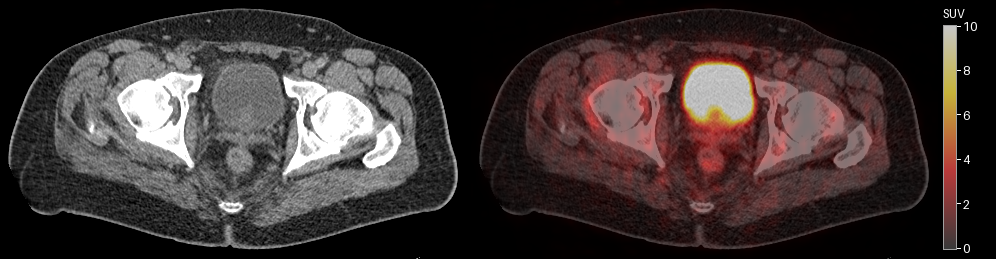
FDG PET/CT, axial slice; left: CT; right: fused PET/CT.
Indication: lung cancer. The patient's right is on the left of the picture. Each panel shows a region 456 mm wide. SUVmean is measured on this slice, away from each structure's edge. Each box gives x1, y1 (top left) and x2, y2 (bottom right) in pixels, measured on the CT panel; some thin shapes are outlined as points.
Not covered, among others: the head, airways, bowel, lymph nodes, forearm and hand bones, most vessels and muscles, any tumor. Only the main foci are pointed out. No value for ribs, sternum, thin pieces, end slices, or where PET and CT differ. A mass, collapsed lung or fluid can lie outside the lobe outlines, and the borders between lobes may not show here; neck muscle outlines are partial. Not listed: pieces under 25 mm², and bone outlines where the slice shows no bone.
The slice passes through the pelvis.
On this slice:
- Urinary bladder: x1=212 y1=62 x2=283 y2=127; peak above SUV 10, the top of the scale
- Left external iliac or femoral artery: x1=316 y1=57 x2=326 y2=67
- Right external iliac or femoral artery: x1=165 y1=52 x2=175 y2=61
- Left external iliac or femoral vein: x1=302 y1=62 x2=317 y2=76
- Right external iliac or femoral vein: x1=174 y1=55 x2=190 y2=70
- Left gluteus maximus: x1=256 y1=159 x2=412 y2=223; SUVmean 0.8
- Right gluteus maximus: outline 66,135 135,165 178,176 198,190 204,202 203,211 196,213 126,182 75,167 61,152 61,142; SUVmean 0.8
- Right gluteus medius: x1=60 y1=78 x2=91 y2=135; SUVmean 1.0
- Right gluteus minimus: x1=91 y1=110 x2=96 y2=121
- Left iliopsoas: x1=324 y1=62 x2=358 y2=88; SUVmean 0.9
- Right iliopsoas: x1=125 y1=48 x2=164 y2=73; SUVmean 1.4
- Left hip bone around the acetabulum: outline 284,77 293,82 317,83 326,89 304,109 304,124 316,137 318,134 340,145 337,153 311,159 287,173 285,169 298,147 298,103 285,91; SUVmean 1.5
- Right hip bone around the acetabulum: x1=137 y1=72 x2=201 y2=165; SUVmean 1.6
- Coccyx or lowest sacrum: x1=221 y1=202 x2=241 y2=211
- Left femur: x1=311 y1=91 x2=400 y2=167; SUVmean 0.8
- Right femur: x1=117 y1=79 x2=172 y2=133 and x1=89 y1=120 x2=101 y2=136; SUVmean 0.9